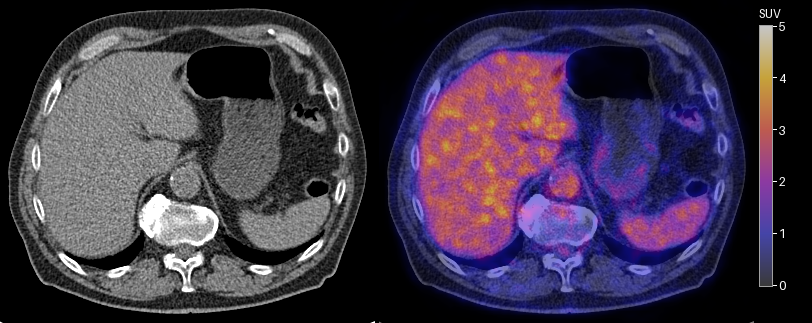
18F-FDG PET/CT, axial slice; left: CT; right: fused PET/CT.
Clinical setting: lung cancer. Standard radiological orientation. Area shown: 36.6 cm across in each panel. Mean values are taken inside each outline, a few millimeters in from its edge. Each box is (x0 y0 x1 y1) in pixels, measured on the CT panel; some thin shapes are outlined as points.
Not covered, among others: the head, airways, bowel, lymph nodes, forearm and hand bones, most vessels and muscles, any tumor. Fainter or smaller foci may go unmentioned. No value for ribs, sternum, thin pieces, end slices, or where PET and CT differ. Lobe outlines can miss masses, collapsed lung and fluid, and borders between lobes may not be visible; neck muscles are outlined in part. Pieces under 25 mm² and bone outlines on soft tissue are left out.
Level of the lung bases and upper abdomen.
| Structure | Location | Uptake |
|---|---|---|
| liver | (41 51 197 257) | mean SUV 2.7 |
| lower lobe of the left lung | outline 229,239 263,253 291,252 311,243 286,260 261,263 236,254 227,241 | - |
| lower lobe of the right lung | outline 141,235 142,246 128,263 99,267 78,260 97,261 115,256 | - |
| spleen | (240 198 329 251) | mean SUV 2.2 |
| stomach with its contents | (178 44 283 198) | mean SUV 0.5 |
| aorta | (169 167 200 197) | mean SUV 2.4 |
| IVC | (143 162 157 177) | - |
| left paraspinal muscles | (193 261 259 292) | mean SUV 0.7 |
| right paraspinal muscles | (110 264 177 295) | mean SUV 0.7 |
| vertebrae (parts of two levels) | (153 202 217 234) and (192 235 212 244) and (196 252 203 263) and (164 253 174 266) and (169 258 200 291) | mean SUV 1.6 |
| right ribs | (44 90 58 112) and (32 144 38 169) and (33 196 43 220) and (58 253 83 274) and (107 267 128 277) | - |
| left ribs | (327 88 339 107) and (338 133 348 154) and (335 179 345 201) and (300 239 322 260) and (250 265 271 274) | - |